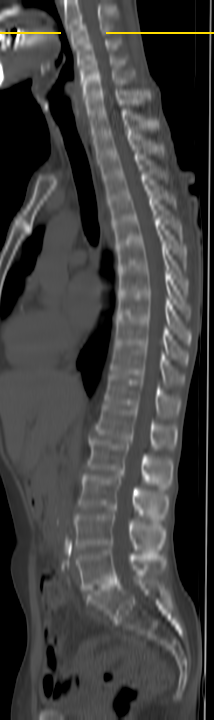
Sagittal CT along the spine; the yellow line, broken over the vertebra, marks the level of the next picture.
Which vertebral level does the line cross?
Level: C3.
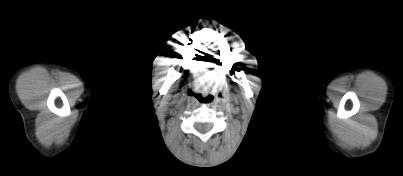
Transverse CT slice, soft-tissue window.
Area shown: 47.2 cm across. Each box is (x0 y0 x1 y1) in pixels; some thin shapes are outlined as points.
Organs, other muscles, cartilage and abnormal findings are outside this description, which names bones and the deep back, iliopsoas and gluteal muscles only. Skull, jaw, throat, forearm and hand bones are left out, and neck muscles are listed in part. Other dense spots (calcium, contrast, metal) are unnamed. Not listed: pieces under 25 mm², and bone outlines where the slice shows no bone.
| Structure | Location |
|---|---|
| C3 vertebra | (181 106 226 141) |
| left humerus | (338 92 359 117) |
| right humerus | (47 88 69 115) |